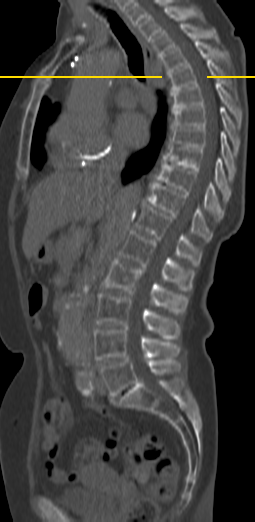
The yellow line on this side view shows where the following axial slice lies.
The line runs through the body of T5.
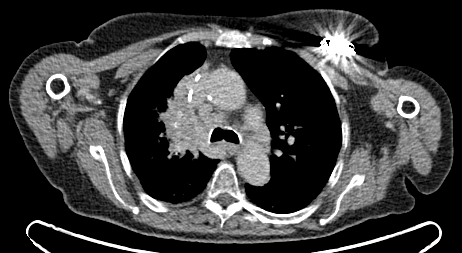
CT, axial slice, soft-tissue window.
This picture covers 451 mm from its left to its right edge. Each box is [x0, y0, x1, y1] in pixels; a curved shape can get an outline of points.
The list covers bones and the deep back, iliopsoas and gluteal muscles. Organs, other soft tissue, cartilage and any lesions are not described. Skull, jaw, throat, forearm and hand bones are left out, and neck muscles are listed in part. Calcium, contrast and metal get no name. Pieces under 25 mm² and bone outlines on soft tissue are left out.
Structures:
T5: [209, 164, 239, 197] and [206, 201, 240, 223]
Part of T6: [246, 215, 254, 219]
Left rib 3: [321, 72, 339, 103]
Left rib 4: [341, 123, 347, 148]
Left rib 5: [329, 164, 342, 186]
Left rib 6: outline 241,194 247,203 278,215 312,206 314,209 297,222 266,222 244,207
Right rib 2: [157, 38, 182, 59]
Right rib 3: [118, 100, 125, 132]
Right rib 4: [121, 152, 130, 176]
Right rib 5: [141, 195, 167, 211]
Sternum: [217, 32, 252, 48]
Left humerus: [397, 96, 418, 117]
Right humerus: [46, 74, 69, 99]
Left scapula: [320, 174, 363, 223]
Right scapula: outline 90,145 101,146 111,181 118,189 116,191 118,195 124,202 137,207 136,212 121,205 110,184 103,162 91,153
Left paraspinal muscles: [228, 215, 257, 231]
Right paraspinal muscles: [186, 210, 217, 226]